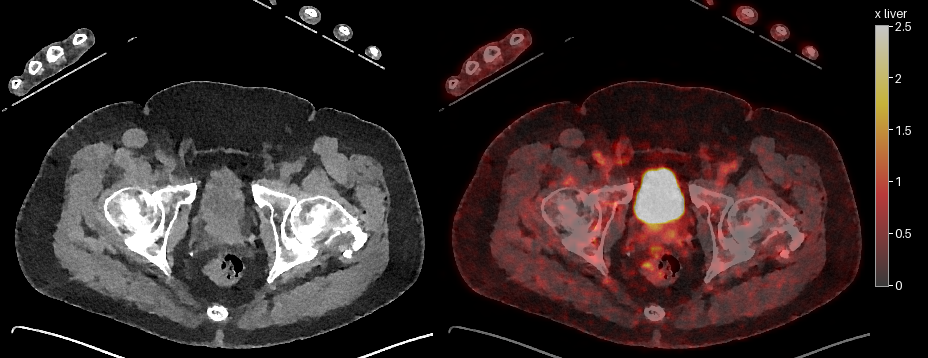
PET/CT with FDG, axial slice; CT on the left, PET fused with CT on the right.
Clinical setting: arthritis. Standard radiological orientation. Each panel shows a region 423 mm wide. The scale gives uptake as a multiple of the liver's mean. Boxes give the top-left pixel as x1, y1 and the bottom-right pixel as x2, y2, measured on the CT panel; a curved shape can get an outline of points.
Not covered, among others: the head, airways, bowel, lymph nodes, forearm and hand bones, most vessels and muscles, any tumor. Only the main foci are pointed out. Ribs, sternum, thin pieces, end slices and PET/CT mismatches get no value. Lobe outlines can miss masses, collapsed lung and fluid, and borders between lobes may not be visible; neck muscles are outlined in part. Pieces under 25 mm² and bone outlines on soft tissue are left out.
The slice passes through the pelvis.
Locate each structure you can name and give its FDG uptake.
Anatomy and uptake:
- Urinary bladder: x1=201 y1=169 x2=243 y2=220; peak above 2.5 times the liver's mean, the top of the scale
- Left femoral artery: x1=294 y1=162 x2=300 y2=171
- Right femoral artery: x1=155 y1=150 x2=165 y2=160
- Left femoral vein: x1=280 y1=162 x2=293 y2=178
- Right femoral vein: x1=163 y1=156 x2=176 y2=171
- Left gluteus maximus: outline 375,249 385,252 382,268 359,294 340,305 279,325 250,328 241,323 241,316 254,302 340,272; mean uptake 0.3 times the liver's
- Right gluteus maximus: outline 63,236 89,255 159,282 188,307 193,320 184,325 87,285 61,263 58,245; mean uptake 0.3 times the liver's
- Right gluteus medius: x1=66 y1=185 x2=92 y2=246; mean uptake 0.3 times the liver's
- Right gluteus minimus: x1=87 y1=216 x2=102 y2=234
- Left iliopsoas: x1=303 y1=169 x2=337 y2=194; mean uptake 0.3 times the liver's
- Right iliopsoas: x1=126 y1=158 x2=152 y2=180; mean uptake 0.3 times the liver's
- Left acetabulum, superior pubic ramus and ischium: outline 250,183 295,198 297,206 294,205 295,210 293,208 287,215 284,228 288,234 297,235 317,250 312,259 287,269 272,282 267,278 276,257 276,240 270,214 251,196; mean uptake 0.4 times the liver's
- Right acetabulum, superior pubic ramus and ischium: outline 195,181 198,190 194,200 189,205 178,207 166,237 164,259 169,274 165,274 146,257 130,249 126,240 158,226 161,211 150,197 152,192; mean uptake 0.5 times the liver's
- Sacrum: x1=205 y1=306 x2=227 y2=320; mean uptake 0.3 times the liver's
- Left femur: x1=291 y1=195 x2=372 y2=257; mean uptake 0.3 times the liver's
- Right femur: x1=99 y1=186 x2=157 y2=237; mean uptake 0.3 times the liver's